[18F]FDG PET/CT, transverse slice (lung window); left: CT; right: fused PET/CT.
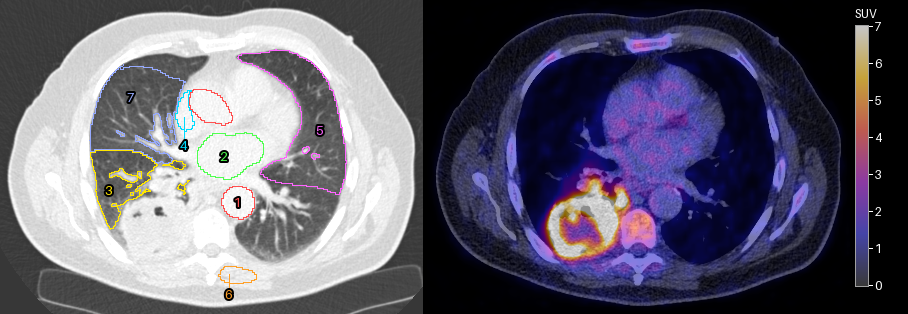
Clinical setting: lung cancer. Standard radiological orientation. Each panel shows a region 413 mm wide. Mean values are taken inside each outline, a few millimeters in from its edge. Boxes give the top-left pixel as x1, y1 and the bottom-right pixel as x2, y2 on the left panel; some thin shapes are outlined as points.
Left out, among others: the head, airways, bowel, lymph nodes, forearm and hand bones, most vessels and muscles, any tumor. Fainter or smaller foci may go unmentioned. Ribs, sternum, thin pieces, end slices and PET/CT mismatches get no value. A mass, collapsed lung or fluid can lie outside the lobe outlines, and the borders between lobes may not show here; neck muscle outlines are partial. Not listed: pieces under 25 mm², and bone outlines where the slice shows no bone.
Chest.
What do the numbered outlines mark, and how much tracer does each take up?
1: aorta, SUVmean 1.7
2: left atrium, SUVmean 1.7
3: right lower lobe, SUVmean 0.5
4: right atrium, SUVmean 1.8
5: left upper lobe, SUVmean 0.5
6: left deep back muscles, SUVmean 0.9
7: right middle lobe, SUVmean 0.4
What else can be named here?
Left lower lobe: x1=235 y1=175 x2=339 y2=262; SUVmean 0.7
Right upper lobe: x1=121 y1=53 x2=208 y2=80
Myocardium: x1=257 y1=98 x2=300 y2=151; SUVmean 1.1
Right ventricle: x1=226 y1=66 x2=272 y2=109; SUVmean 1.5
Right deep back muscles: x1=161 y1=264 x2=205 y2=283; SUVmean 1.3
Left scapula: outline 377,184 381,188 377,201 354,232 343,239 343,236 361,218 366,197
Right scapula: outline 48,173 59,177 63,194 72,209 73,220 87,235 87,239 71,223 68,207 61,194 46,180 45,177
Sternum: x1=199 y1=35 x2=243 y2=52
Vertebrae (parts of two levels): x1=195 y1=209 x2=227 y2=248 and x1=175 y1=254 x2=235 y2=271 and x1=207 y1=274 x2=215 y2=284; SUVmean 3.5
Right ribs: outline 130,50 135,53 135,57 116,66 100,87 97,96 93,97 96,84 104,73 116,60 119,60 and x1=80 y1=137 x2=88 y2=174 and x1=81 y1=183 x2=95 y2=216 and outline 101,230 125,252 126,257 131,262 124,262 113,256 101,237
Left ribs: x1=303 y1=49 x2=329 y2=79 and x1=341 y1=110 x2=349 y2=142 and x1=346 y1=161 x2=357 y2=191 and x1=315 y1=209 x2=343 y2=251
An area of increased uptake lies in the chest, right of the midline, next to the right lower lobe and the spine, covering x1=117 y1=173 x2=203 y2=261; peak above SUV 7, the top of the scale.